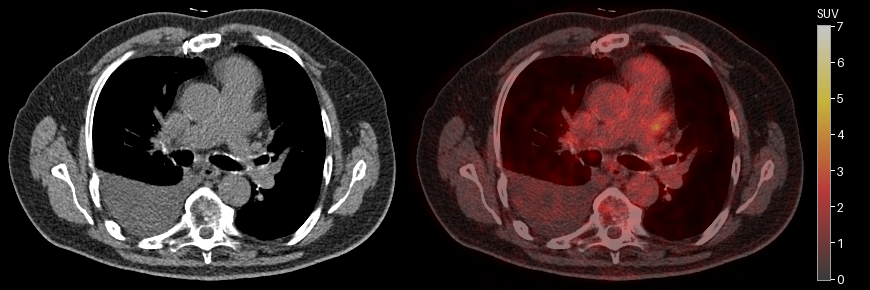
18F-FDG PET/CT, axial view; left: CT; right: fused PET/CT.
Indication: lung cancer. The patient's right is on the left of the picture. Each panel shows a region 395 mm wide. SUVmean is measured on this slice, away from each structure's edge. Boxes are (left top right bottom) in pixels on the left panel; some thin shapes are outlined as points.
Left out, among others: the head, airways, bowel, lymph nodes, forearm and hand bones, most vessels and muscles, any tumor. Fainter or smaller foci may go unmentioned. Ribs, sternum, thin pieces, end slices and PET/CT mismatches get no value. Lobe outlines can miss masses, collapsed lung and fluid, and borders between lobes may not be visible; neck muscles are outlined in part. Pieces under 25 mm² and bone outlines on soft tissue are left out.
Chest.
The left lower lobe is at (236 174 320 238), SUVmean about 0.6. The right lower lobe is at (102 165 181 183). Left upper lobe (241 47 325 181): SUVmean about 0.6. Right upper lobe (93 57 201 173): SUVmean about 0.7. The aorta is at (181 83 218 118) and (218 173 251 206), SUVmean about 1.7. The pulmonary artery is at outline 230,60 241,60 254,71 246,136 255,164 272,170 269,186 262,186 247,173 224,139 208,146 184,146 179,139 187,128 221,110 225,83 219,71, SUVmean about 1.8. Left deep back muscles, (213 248 249 263), SUVmean about 0.6. Right deep back muscles, (162 247 200 263), SUVmean about 0.6. Left scapula at outline 359,161 365,164 363,176 352,184 344,200 330,211 349,189 353,169. The right scapula is at outline 59,164 65,165 76,200 92,222 76,205 68,183 52,173 52,169. Sternum: (185 33 221 51). Vertebrae (parts of two levels) (171 188 239 250) and (203 253 209 263): SUVmean about 1.6. The right ribs are at outline 127,53 131,53 107,76 95,100 91,125 91,159 88,159 85,123 93,90 102,74 and (90 176 98 206) and (107 222 123 239) and outline 180,223 183,224 184,229 175,232 169,238 172,240 170,242 164,240 160,247 139,246 142,240 164,234. Left ribs at (259 37 303 66) and (321 110 331 136) and (324 157 331 184) and outline 318,208 317,219 311,229 295,243 287,244 295,236 296,231 306,223 306,220 and (225 222 239 235).